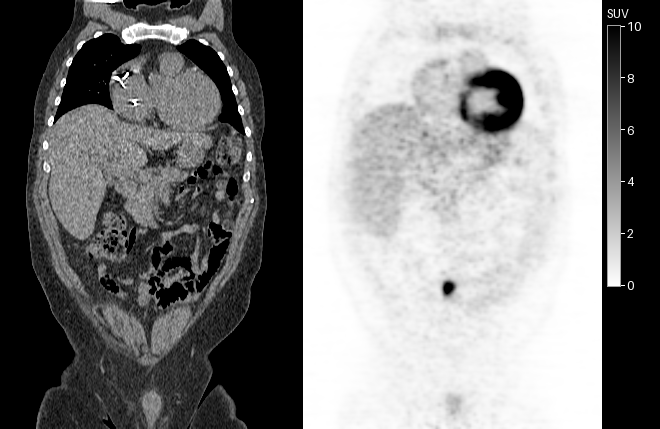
PET/CT with FDG, coronal slice; CT on the left, PET in inverted gray scale on the right.
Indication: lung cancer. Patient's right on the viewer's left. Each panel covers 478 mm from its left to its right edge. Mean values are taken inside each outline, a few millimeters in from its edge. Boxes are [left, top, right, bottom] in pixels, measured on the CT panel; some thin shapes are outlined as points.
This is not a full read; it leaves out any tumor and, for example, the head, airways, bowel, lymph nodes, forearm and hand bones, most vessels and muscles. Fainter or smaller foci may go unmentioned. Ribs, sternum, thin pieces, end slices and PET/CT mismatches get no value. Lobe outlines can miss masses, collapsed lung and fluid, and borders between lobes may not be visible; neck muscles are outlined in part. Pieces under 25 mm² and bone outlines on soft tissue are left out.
The plane lies in the middle of the trunk.
Liver [48, 105, 209, 239]: SUVmean about 2.6. Left lower lobe at [232, 126, 243, 132]. The right middle lobe is at [55, 69, 113, 119], SUVmean about 0.6, well below the liver. Left upper lobe outline 190,39 197,41 204,47 209,47 221,60 228,75 241,126 231,125 218,119 222,113 224,103 217,84 200,66 196,65 185,53 177,48: SUVmean about 0.6, well below the liver. The right upper lobe is at [68, 34, 139, 72], SUVmean about 0.5, well below the liver. Pancreas outline 167,165 183,170 186,175 181,181 175,181 163,188 161,186 158,192 153,193 150,210 152,218 148,224 140,224 124,209 124,204 126,200 136,194 140,182 151,182 154,179 153,174 158,176 160,169: SUVmean about 2.1, below the liver. The stomach is at [177, 139, 205, 168], SUVmean about 3.4, above the liver. Myocardium, outline 189,69 200,71 216,84 217,91 221,97 221,108 208,125 200,128 173,128 162,121 157,110 156,92 159,90 162,92 164,110 171,118 179,122 197,122 205,118 212,110 213,94 208,84 200,78 187,78 176,87 165,89 164,84 168,77, over SUV 10, where the scale ends. Right atrium [110, 64, 153, 121]: SUVmean about 2.2, below the liver. Left ventricle, [160, 79, 212, 121], SUVmean about 8.6, well above the liver. Right ventricle at [150, 88, 155, 100]. The aorta is at [149, 75, 158, 83]. Portal and splenic vein, outline 100,157 107,161 115,161 118,165 123,165 128,169 146,170 152,174 153,179 151,181 140,181 128,175 107,171 101,168 97,162 96,159, SUVmean about 1.9, below the liver. Junction of the right ventricular outflow tract and the main pulmonary artery, [159, 54, 182, 78], SUVmean about 2.6, similar to the liver. The sternum is at [130, 22, 173, 40]. Right ribs: [95, 32, 100, 36] and [77, 41, 83, 50] and [67, 58, 71, 66] and [60, 79, 64, 87] and [55, 97, 59, 104] and [48, 116, 52, 126] and [43, 141, 47, 149] and [44, 161, 48, 171]. Left ribs at [179, 28, 188, 40] and [200, 39, 207, 44] and [218, 52, 223, 59] and [227, 67, 231, 76] and [232, 86, 236, 95] and [237, 105, 242, 113] and [245, 127, 249, 134] and [247, 152, 250, 160] and [243, 172, 249, 181].
There is increased uptake outside the named organs at [139, 279, 152, 297] (peak over SUV 10, where the scale ends).